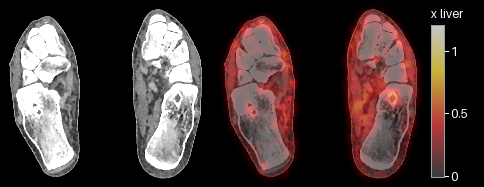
PET/CT with FDG, axial slice; left: CT; right: fused PET/CT.
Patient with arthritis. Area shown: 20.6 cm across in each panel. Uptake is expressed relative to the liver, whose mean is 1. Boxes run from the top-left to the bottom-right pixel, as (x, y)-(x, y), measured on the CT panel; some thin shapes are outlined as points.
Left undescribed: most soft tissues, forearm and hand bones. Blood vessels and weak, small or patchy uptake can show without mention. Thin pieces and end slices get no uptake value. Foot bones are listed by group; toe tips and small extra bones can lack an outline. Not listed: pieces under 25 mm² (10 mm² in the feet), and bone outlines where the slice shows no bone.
The slice passes through the ankles or feet.
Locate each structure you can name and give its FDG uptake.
| Structure | Location | Uptake |
|---|---|---|
| left metatarsal bones | (150, 14)-(165, 20) and (170, 21)-(175, 26) | - |
| right metatarsal bones | (30, 27)-(34, 31) | - |
| left tarsal bones | (143, 20)-(197, 169) | mean uptake 0.1 times the liver's |
| right tarsal bones | (17, 23)-(72, 169) | mean uptake 0.1 times the liver's |